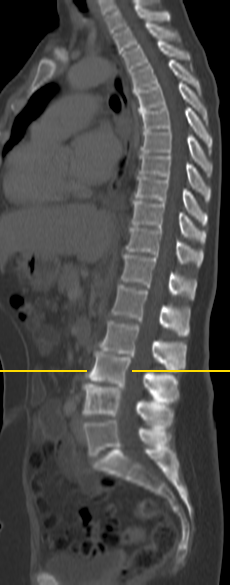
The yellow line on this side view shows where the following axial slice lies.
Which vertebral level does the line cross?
The line runs through the body of L3.
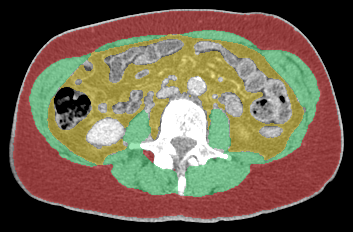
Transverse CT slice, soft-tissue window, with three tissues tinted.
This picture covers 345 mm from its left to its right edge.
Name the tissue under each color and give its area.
Yellow: visceral fat, 113 cm²
Green: skeletal muscle, 108 cm²
Red: subcutaneous fat, 209 cm²